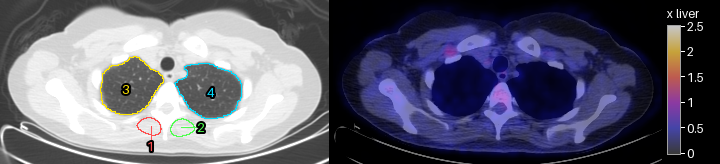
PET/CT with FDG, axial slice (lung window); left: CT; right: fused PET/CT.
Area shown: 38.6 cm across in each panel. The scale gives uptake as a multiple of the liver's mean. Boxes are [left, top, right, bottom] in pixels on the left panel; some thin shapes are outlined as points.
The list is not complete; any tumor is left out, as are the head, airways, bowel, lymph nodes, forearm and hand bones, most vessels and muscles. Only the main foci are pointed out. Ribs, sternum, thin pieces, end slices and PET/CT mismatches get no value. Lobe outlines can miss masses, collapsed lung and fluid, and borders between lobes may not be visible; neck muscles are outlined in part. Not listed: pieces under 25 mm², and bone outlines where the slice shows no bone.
The slice passes through the chest.
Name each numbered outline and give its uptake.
1: right deep back muscles, mean uptake 0.4 times the liver's
2: left deep back muscles, mean uptake 0.4 times the liver's
3: right upper lobe, mean uptake 0.3 times the liver's
4: left upper lobe, mean uptake 0.2 times the liver's
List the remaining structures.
Left clavicle: [186, 38, 208, 57]
Right clavicle: [123, 37, 155, 52]
Left scapula: outline 272,94 279,94 282,98 252,128 248,141 242,140 243,130 240,127 230,132 224,130 232,122 255,117
Right scapula: outline 52,79 59,79 77,102 89,111 84,114 80,111 75,117 81,132 70,127 59,100 47,91 46,84; mean uptake 0.5 times the liver's
Vertebrae (parts of two levels): [164, 83, 173, 86] and outline 163,87 173,87 179,110 187,113 172,120 167,126 166,138 163,137 162,124 151,112 168,115 174,110 169,101 157,105 158,93
Right ribs: [113, 53, 127, 63] and [93, 72, 100, 87] and [95, 101, 109, 114]
Left ribs: [215, 61, 229, 69] and [243, 82, 250, 98] and [225, 109, 244, 120]